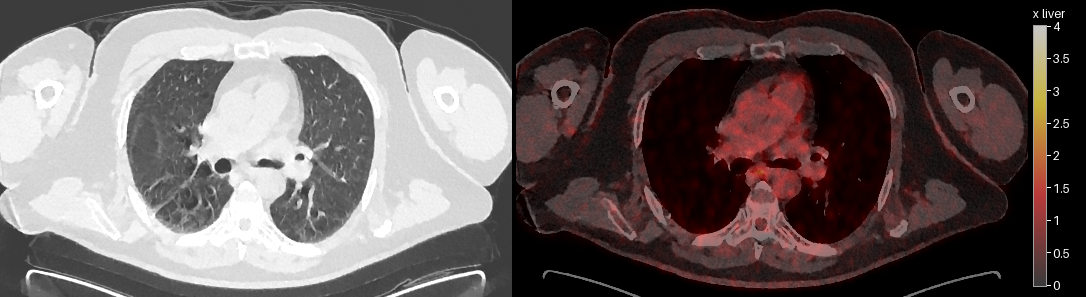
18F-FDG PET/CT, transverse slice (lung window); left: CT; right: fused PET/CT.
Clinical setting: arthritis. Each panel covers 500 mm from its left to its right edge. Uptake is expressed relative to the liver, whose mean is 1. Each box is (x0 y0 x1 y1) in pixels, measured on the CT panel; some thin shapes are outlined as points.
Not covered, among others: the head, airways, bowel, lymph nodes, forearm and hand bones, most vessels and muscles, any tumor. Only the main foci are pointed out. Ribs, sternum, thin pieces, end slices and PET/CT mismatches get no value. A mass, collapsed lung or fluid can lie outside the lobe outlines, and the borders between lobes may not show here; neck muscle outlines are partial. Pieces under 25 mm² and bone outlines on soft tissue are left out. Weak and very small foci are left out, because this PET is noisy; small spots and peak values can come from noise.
Chest.
The lower lobe of the left lung is at (270 179 355 244), about 0.3 x liver. The lower lobe of the right lung is at (153 174 232 233), about 0.3 x liver. Upper lobe of the left lung, (284 54 375 205), about 0.2 x liver. Upper lobe of the right lung (126 57 232 208): about 0.2 x liver. The aorta is at (218 90 251 122) and (256 171 284 198), about 0.9 x liver. The pulmonary artery is at outline 269,83 276,83 285,90 285,102 262,136 231,157 206,153 206,147 212,141 251,122 255,94 and (286 160 307 174), about 0.9 x liver. Left paraspinal muscles, (248 241 287 265), about 0.4 x liver. Right paraspinal muscles, (201 240 237 260), about 0.4 x liver. Left humerus (434 85 458 112): about 0.2 x liver. The right humerus is at (35 79 62 107), about 0.3 x liver. Left scapula: (376 222 389 236). The right scapula is at outline 87,199 92,199 99,205 112,227 119,232 119,236 112,237 100,227 92,216, about 0.5 x liver. Sternum: (235 41 268 57). Vertebrae (parts of two levels) (241 182 249 185) and (210 192 277 248) and (238 245 244 257): about 0.6 x liver. Right ribs: (118 90 133 146) and (127 186 148 222) and outline 225,209 228,212 228,221 200,245 177,243 179,237 200,232 212,225. Left ribs at (357 74 379 117) and (363 169 376 210) and outline 265,212 284,236 296,243 317,247 319,253 303,256 284,250 262,224 261,217.